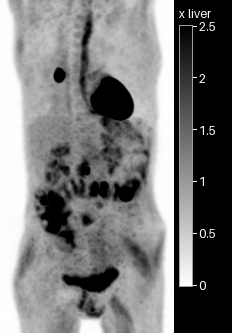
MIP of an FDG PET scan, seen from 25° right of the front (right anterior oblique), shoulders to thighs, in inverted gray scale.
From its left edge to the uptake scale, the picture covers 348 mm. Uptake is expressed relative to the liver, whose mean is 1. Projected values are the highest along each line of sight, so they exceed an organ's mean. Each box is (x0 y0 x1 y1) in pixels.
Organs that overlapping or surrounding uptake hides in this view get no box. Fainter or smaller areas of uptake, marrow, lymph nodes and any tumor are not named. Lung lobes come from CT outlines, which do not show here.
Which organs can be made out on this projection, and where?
Heart (75 70 133 122): peak over 2.5 x liver, where the scale ends. The left kidney is at (93 134 133 182), peak uptake 2.4 times the liver's mean. Right kidney (39 140 74 200): peak over 2.5 x liver, where the scale ends. The urinary bladder is at (59 266 121 296), peak over 2.5 x liver, where the scale ends.
A focus of increased uptake lies in the right lung field, in or next to the right lower lobe, at (53 66 65 84); peak over 2.5 x liver, where the scale ends. Increased uptake in the chest, near the midline covers (78 8 94 84) (peak over 2.5 x liver, where the scale ends). A focus of increased uptake lies in the chest, near the midline, at (81 95 88 106); peak over 2.5 x liver, where the scale ends. Focal uptake in the region below the hip bones, near the midline, at (86 311 100 317): peak uptake 2.3 times the liver's mean.
Further increased uptake at (112 178 141 202), (87 181 111 198) and (77 290 88 309) (highest among them: peak over 2.5 x liver, where the scale ends) lies outside the named organs, though on this projection it may overlap them. There is also increased uptake at (35 192 76 248), (77 158 90 177) and (71 178 85 197) on this projection (highest among them: peak over 2.5 x liver, where the scale ends).